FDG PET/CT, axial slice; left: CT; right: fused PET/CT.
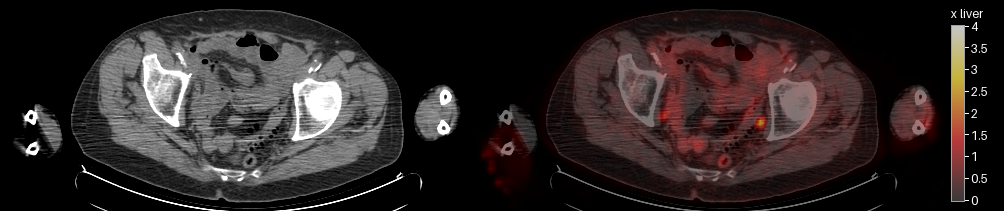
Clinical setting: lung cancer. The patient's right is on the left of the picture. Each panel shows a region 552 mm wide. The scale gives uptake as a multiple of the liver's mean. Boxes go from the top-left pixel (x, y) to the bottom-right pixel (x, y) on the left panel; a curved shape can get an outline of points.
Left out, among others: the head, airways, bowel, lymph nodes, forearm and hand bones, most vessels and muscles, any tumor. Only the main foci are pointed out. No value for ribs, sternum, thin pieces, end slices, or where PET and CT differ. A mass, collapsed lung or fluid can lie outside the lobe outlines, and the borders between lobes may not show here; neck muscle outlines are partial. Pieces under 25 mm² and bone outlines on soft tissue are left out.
Pelvis.
Outlined structures:
Left external iliac or femoral artery: (309, 60) to (320, 72)
Right external iliac artery: (173, 45) to (184, 64)
Left external iliac or femoral vein: (297, 66) to (308, 79)
Right external iliac vein: (185, 57) to (195, 73)
Left gluteus maximus: outline (371, 131) (375, 131) (377, 135) (374, 146) (353, 160) (283, 180) (268, 181) (264, 178) (274, 167) (307, 151); about 0.3 x liver
Right gluteus maximus: outline (104, 108) (151, 130) (206, 172) (207, 176) (197, 178) (175, 171) (119, 142) (109, 128); about 0.2 x liver
Left gluteus medius: (350, 75) to (382, 133); about 0.3 x liver
Right gluteus medius: (99, 50) to (130, 114); about 0.2 x liver
Left gluteus minimus: (335, 74) to (362, 127); about 0.4 x liver
Right gluteus minimus: (124, 49) to (151, 112); about 0.2 x liver
Left iliopsoas muscle: (316, 57) to (345, 80); about 0.3 x liver
Right iliopsoas muscle: (146, 37) to (177, 70); about 0.2 x liver
Left iliac bone and acetabulum: (292, 79) to (341, 140); about 0.2 x liver
Right iliac bone and acetabulum: (143, 54) to (190, 126); about 0.2 x liver
Coccyx or lowest sacrum: (217, 169) to (245, 180) and (251, 170) to (260, 176) and (204, 166) to (214, 169)
Left femur: (314, 94) to (326, 108)
There is also increased uptake at (282, 119) to (288, 125) (up to 2.7 x liver).